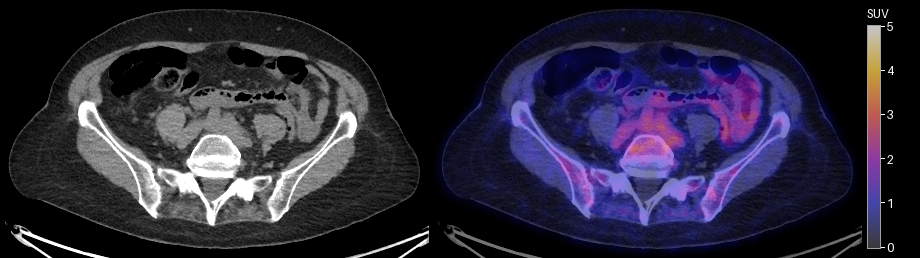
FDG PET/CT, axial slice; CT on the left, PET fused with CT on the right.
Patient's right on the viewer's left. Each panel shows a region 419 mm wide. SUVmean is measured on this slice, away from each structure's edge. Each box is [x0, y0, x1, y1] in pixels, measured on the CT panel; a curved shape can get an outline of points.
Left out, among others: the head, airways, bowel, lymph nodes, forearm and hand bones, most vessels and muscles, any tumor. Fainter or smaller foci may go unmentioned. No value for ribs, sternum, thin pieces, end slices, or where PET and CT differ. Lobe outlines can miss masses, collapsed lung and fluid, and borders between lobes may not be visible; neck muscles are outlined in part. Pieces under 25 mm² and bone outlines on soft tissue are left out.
Pelvis.
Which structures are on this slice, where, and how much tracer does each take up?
Outlined structures:
Left iliac artery: [224, 112, 246, 132]
Right common iliac artery: [207, 107, 219, 120]
Left iliac vein: [205, 119, 249, 147]; SUVmean 2.3
Right iliac vein: [178, 120, 204, 145]; SUVmean 2.0
Left deep back muscles: [220, 202, 263, 224]; SUVmean 1.1
Right deep back muscles: [165, 196, 204, 222]; SUVmean 1.0
Left gluteus medius: outline 343,140 353,145 346,164 321,187 295,200 294,193 300,182; SUVmean 0.7
Right gluteus medius: [76, 128, 135, 193]; SUVmean 0.9
Left psoas: [254, 116, 283, 144]; SUVmean 0.7
Left iliacus: [287, 144, 320, 167]
Right psoas: [157, 106, 185, 142]; SUVmean 0.8
Right iliacus: [129, 147, 143, 156]
Left ilium: outline 347,111 355,117 353,134 335,144 299,179 288,208 273,221 268,200 282,174 316,154 331,137 340,115; SUVmean 1.4
Right ilium: outline 86,100 93,103 100,121 114,140 151,169 160,192 155,217 139,202 137,183 128,165 97,133 81,124 78,110; SUVmean 1.4
Sacrum: outline 189,165 234,170 232,177 194,176 197,187 211,207 235,179 269,176 270,181 246,198 236,193 229,196 212,216 207,214 197,193 172,186 158,174 159,168 187,174 191,171; SUVmean 1.2
Vertebra: [189, 135, 240, 166]; SUVmean 2.1